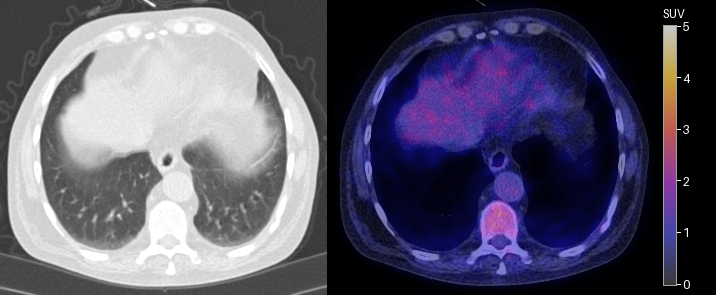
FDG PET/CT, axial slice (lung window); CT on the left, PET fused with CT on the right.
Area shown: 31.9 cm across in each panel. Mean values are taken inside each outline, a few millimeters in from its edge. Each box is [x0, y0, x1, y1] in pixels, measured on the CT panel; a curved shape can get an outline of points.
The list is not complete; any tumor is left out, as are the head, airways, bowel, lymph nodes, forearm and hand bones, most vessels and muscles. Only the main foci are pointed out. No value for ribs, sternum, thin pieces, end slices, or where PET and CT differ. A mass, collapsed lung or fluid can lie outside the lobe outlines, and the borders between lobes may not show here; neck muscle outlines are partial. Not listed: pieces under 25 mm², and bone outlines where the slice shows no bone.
Lower chest and upper abdomen.
| Structure | Location | Uptake |
|---|---|---|
| liver | [68, 60, 173, 145] | SUVmean 1.5 |
| left lower lobe | [182, 118, 286, 246] | SUVmean 0.3 |
| right lower lobe | [41, 104, 161, 249] | SUVmean 0.4 |
| right middle lobe | outline 91,52 95,54 81,80 83,91 61,108 47,111 56,87 | SUVmean 0.4 |
| left upper lobe | [255, 70, 283, 122] | - |
| aorta | [162, 172, 193, 202] | SUVmean 1.3 |
| inferior vena cava | [124, 126, 152, 146] | SUVmean 1.2 |
| left deep back muscles | [176, 257, 223, 274] | SUVmean 0.9 |
| right deep back muscles | [118, 257, 164, 274] | SUVmean 0.8 |
| vertebrae (parts of two levels) | [136, 203, 200, 263] and [167, 261, 173, 274] | SUVmean 2.1 |
| right ribs | [42, 80, 53, 105] and [34, 126, 40, 145] and [34, 163, 40, 183] and [45, 204, 63, 236] and [82, 250, 107, 259] | - |
| left ribs | [258, 56, 274, 80] and [285, 110, 290, 132] and [287, 153, 292, 177] and [270, 198, 284, 232] and [227, 246, 250, 256] | - |